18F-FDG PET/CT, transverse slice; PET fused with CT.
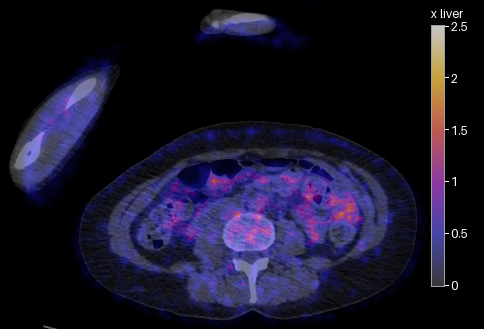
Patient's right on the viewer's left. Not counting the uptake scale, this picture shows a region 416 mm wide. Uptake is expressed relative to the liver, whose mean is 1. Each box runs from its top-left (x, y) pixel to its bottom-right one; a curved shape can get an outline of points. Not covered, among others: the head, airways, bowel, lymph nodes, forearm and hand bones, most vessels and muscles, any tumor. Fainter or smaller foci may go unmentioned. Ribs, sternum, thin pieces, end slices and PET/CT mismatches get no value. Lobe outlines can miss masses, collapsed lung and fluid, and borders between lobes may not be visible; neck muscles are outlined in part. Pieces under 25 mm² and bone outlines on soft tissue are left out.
Abdomen.
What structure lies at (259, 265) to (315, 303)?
Left deep back muscles, mean uptake 0.3 times the liver's.
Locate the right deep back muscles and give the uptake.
At (190, 271) to (247, 304); mean uptake 0.3 times the liver's.
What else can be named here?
Left psoas: (276, 220) to (303, 255); mean uptake 0.4 times the liver's
Aorta: (248, 193) to (265, 209); mean uptake 0.8 times the liver's
Right psoas: (194, 222) to (221, 259); mean uptake 0.3 times the liver's
Vertebra: (224, 213) to (273, 250) and outline (267, 257) (266, 267) (255, 273) (253, 282) (255, 299) (251, 301) (250, 279) (243, 269) (236, 269) (233, 259) (253, 265) (257, 260); mean uptake 0.7 times the liver's